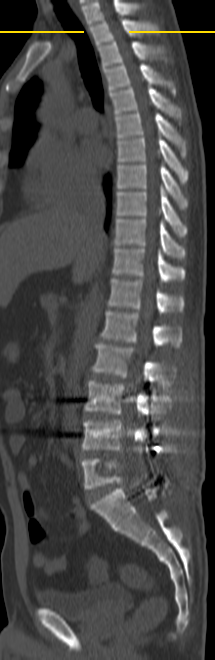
The yellow line on this side view shows where the following axial slice lies.
The line runs through the body of T2.
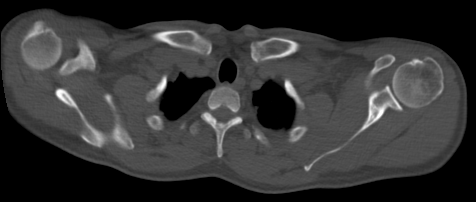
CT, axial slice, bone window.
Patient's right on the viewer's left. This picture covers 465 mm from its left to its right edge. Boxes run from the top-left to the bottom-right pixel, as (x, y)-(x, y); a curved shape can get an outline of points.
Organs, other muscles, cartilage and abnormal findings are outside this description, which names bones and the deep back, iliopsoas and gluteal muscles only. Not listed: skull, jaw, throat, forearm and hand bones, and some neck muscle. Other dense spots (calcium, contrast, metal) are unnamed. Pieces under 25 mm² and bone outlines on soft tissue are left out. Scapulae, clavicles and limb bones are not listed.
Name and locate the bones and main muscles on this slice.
T2 vertebra at (207, 88)-(238, 113) and outline (204, 112) (208, 112) (218, 123) (226, 123) (236, 117) (241, 120) (238, 124) (227, 128) (223, 134) (220, 156) (216, 154) (216, 132) (201, 117). Part of T3 at (190, 123)-(197, 133) and (244, 129)-(249, 137). Left 1st rib: (284, 80)-(303, 109). Left 2nd rib at (289, 127)-(305, 142). Left 3rd rib at (254, 129)-(267, 144). The right 1st rib is at (146, 76)-(165, 100). Right 2nd rib at (147, 115)-(163, 129). The left deep back muscles are at (224, 130)-(254, 160). The right deep back muscles are at (181, 126)-(214, 156).